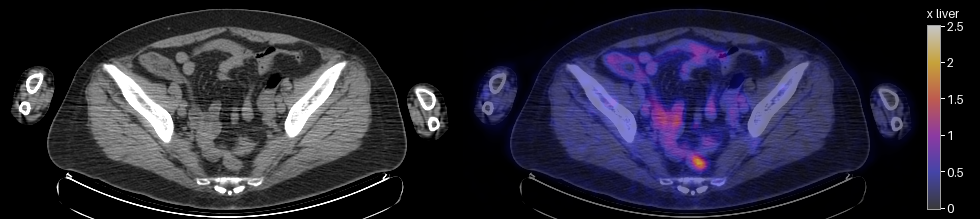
PET/CT with FDG, transverse slice; left: CT; right: fused PET/CT.
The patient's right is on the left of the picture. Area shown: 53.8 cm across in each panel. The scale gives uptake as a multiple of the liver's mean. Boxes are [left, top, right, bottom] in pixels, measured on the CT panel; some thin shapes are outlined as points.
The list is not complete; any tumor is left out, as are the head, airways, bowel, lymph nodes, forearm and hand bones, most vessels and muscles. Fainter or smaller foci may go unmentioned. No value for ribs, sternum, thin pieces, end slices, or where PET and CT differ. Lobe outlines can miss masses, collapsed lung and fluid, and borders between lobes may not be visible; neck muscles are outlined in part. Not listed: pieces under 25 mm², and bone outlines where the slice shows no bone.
Pelvis.
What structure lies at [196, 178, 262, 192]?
Sacrum.
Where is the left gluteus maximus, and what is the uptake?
Outline 355,126 361,127 361,136 356,146 349,151 308,167 279,183 268,182 268,177 279,166 302,149; mean uptake 0.2 times the liver's.
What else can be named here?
Right gluteus maximus: outline 95,130 123,137 157,152 183,169 194,185 184,186 158,173 112,157 99,144; mean uptake 0.3 times the liver's
Left gluteus medius: [303, 73, 367, 142]; mean uptake 0.2 times the liver's
Right external iliac artery: [180, 101, 186, 106]
Left gluteus minimus: outline 347,68 354,69 356,74 344,94 310,121 312,112 333,91 341,73; mean uptake 0.2 times the liver's
Left external iliac artery: [275, 96, 280, 102]
Right ilium: outline 105,64 113,65 169,115 172,131 168,141 164,141 153,125 129,103 117,82 104,69; mean uptake 0.5 times the liver's
Left iliopsoas: outline 332,59 335,61 334,65 295,103 288,104 281,99 280,89 284,81 294,83; mean uptake 0.2 times the liver's
Right gluteus minimus: outline 104,76 146,119 152,131 142,126 113,101 101,83; mean uptake 0.4 times the liver's
Right iliopsoas: [130, 74, 181, 111]; mean uptake 0.4 times the liver's
Left external iliac vein: [277, 103, 284, 112]
Right gluteus medius: outline 92,86 98,87 111,105 142,129 158,146 152,148 124,134 95,129 90,120 87,99 88,90; mean uptake 0.3 times the liver's
Right external iliac vein: [178, 106, 185, 115]
Left ilium: outline 343,62 330,93 307,117 300,130 294,136 289,136 285,124 291,108 329,69; mean uptake 0.3 times the liver's